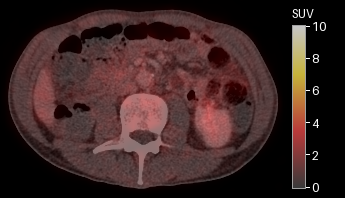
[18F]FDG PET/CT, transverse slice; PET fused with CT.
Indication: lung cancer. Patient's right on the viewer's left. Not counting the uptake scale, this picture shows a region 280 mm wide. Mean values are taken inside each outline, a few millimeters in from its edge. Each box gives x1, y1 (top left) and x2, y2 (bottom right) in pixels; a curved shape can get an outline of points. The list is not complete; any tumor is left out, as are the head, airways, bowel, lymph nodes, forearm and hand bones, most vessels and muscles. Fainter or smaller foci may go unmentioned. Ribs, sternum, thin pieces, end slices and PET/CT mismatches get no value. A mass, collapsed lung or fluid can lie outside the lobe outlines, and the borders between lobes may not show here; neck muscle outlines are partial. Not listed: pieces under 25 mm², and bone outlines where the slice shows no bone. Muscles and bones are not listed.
Abdomen.
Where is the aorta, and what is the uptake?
At x1=135 y1=70 x2=153 y2=85; SUVmean 1.6.
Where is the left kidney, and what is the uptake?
At x1=195 y1=106 x2=231 y2=146; SUVmean 2.1.
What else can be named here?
Inferior vena cava: x1=115 y1=77 x2=134 y2=93; SUVmean 1.5
Liver: x1=33 y1=70 x2=54 y2=124; SUVmean 1.7